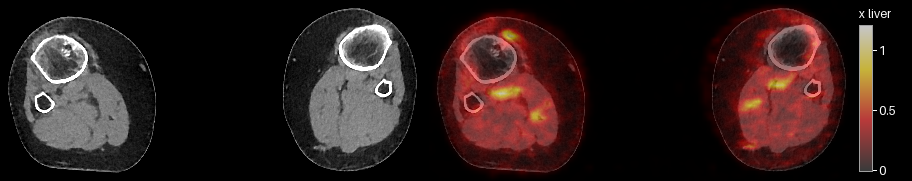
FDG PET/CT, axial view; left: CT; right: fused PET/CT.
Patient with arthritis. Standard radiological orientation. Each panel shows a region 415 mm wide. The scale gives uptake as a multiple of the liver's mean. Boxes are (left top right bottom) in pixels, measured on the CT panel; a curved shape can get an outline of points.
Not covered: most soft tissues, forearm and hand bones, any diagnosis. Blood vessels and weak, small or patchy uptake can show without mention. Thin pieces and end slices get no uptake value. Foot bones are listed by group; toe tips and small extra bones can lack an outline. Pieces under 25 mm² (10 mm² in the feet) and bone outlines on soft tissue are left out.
The slice passes through the lower legs.
[{"structure": "left fibula", "location": "(375 79 391 96)"}, {"structure": "right fibula", "location": "(34 91 53 112)", "uptake": "mean uptake 0.2 times the liver's"}, {"structure": "left tibia", "location": "(338 24 391 70)", "uptake": "mean uptake 0.1 times the liver's"}, {"structure": "right tibia", "location": "(31 34 87 83)", "uptake": "mean uptake 0.1 times the liver's"}]